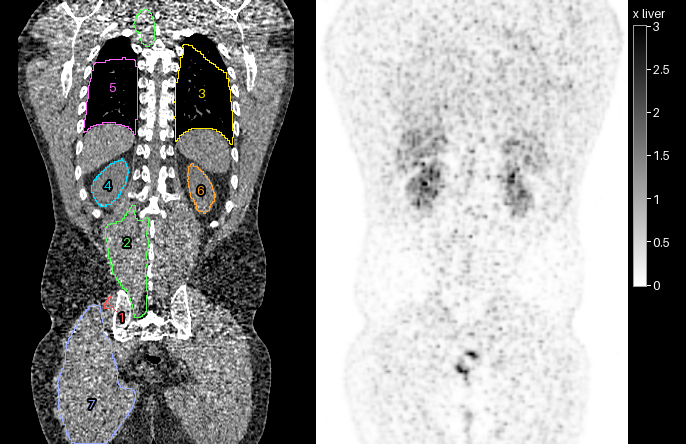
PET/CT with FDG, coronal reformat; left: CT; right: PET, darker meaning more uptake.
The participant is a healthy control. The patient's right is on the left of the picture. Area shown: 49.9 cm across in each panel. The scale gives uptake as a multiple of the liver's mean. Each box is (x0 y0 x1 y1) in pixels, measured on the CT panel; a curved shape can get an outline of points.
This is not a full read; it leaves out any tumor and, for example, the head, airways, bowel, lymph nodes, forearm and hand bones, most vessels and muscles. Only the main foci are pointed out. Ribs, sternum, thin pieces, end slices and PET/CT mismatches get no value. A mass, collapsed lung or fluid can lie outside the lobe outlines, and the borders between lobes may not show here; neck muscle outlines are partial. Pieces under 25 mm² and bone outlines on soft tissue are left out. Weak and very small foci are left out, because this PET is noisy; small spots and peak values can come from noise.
The plane lies in the back part of the trunk.
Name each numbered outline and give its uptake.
1: right gluteus medius
2: right deep back muscles, mean uptake 0.2 times the liver's
3: left lower lobe, mean uptake 0.4 times the liver's
4: right kidney, mean uptake 1.5 times the liver's
5: right lower lobe, mean uptake 0.5 times the liver's
6: left kidney, mean uptake 1.4 times the liver's
7: right gluteus maximus, mean uptake 0.2 times the liver's
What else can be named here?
Liver: (80 125 132 173); here 1.0 times the whole liver's mean
Left upper lobe: outline 196,34 205,35 215,45 226,71 206,58 192,44 183,43 186,38; mean uptake 0.4 times the liver's
Right upper lobe: (96 37 134 61); mean uptake 0.4 times the liver's
Spleen: (178 130 229 173); mean uptake 0.8 times the liver's
Left deep back muscles: (154 205 194 314) and (160 6 181 44); mean uptake 0.2 times the liver's
Left gluteus maximus: (168 305 248 443); mean uptake 0.2 times the liver's
Left gluteus medius: (188 289 207 316); mean uptake 0.2 times the liver's
Left ilium: (171 286 190 339); mean uptake 0.4 times the liver's
Right ilium: (112 290 130 339); mean uptake 0.4 times the liver's
Sacrum: (120 311 179 340); mean uptake 0.3 times the liver's
Left scapula: (243 45 256 90) and outline 211,0 216,1 225,9 230,10 237,9 244,0 250,0 236,16 236,21 242,31 242,39 238,25 229,13; mean uptake 0.4 times the liver's
Right scapula: outline 62,3 67,4 72,14 77,18 88,16 99,3 98,8 81,22 76,32 73,42 70,87 66,96 63,94 61,73 63,64 71,59 73,38 77,26 73,19 66,14; mean uptake 0.3 times the liver's
Vertebrae (parts of 16 levels): (155 13 157 17) and (155 26 158 34) and (172 31 178 39) and (153 38 163 49) and (141 50 174 62) and (146 60 154 72) and (162 60 168 72) and (147 81 154 94) and (161 81 167 96) and (147 97 154 110) and (158 98 168 112) and (146 113 154 126) and (159 114 166 126) and (145 130 151 140) and (159 130 165 140) and (144 145 147 147) and (160 147 165 157) and (144 148 148 157) and (141 166 149 181) and (158 166 167 188) and (136 188 146 200) and (161 188 179 201) and (143 198 158 213) and (140 211 143 217) and (162 211 166 217) and (150 221 154 236) and (149 245 153 258) and (147 265 150 276) and (148 281 151 291); mean uptake 0.4 times the liver's
Right ribs: (103 23 116 33) and (121 29 131 36) and (132 44 141 53) and (89 47 98 59) and (138 60 144 68) and (84 66 90 78) and (138 78 146 87) and (80 86 86 97) and (140 92 146 103) and (79 103 85 113) and (140 108 146 118) and (77 120 82 131) and (138 126 144 137) and (76 141 81 153) and (136 145 142 154) and (75 166 79 178) and (133 170 139 179) and (80 189 85 200) and (93 210 98 217)
Left ribs: (182 29 192 36) and (218 44 228 58) and (175 47 182 55) and (171 62 178 71) and (228 67 234 78) and (168 76 174 87) and (232 85 237 96) and (168 92 174 103) and (232 101 238 115) and (168 110 173 121) and (233 122 238 134) and (168 127 173 137) and (166 147 173 154) and (232 148 236 160) and (168 169 174 178) and (232 176 236 187) and (226 201 231 211) and (210 221 217 226)
On PET there is increased uptake at (191 180 197 182), (193 173 198 178) and (204 190 207 192), in or next to the left kidney (highest among them: peak above 3 times the liver's mean, the top of the scale). On PET there is increased uptake at (104 179 111 185), (108 188 112 191) and (113 169 116 173), in or next to the right kidney (brightest of these: peak above 3 times the liver's mean, the top of the scale).
Further areas of uptake in the abdomen or pelvis: (141 365 150 373) and (151 352 159 357); brightest of these: peak above 3 times the liver's mean, the top of the scale.